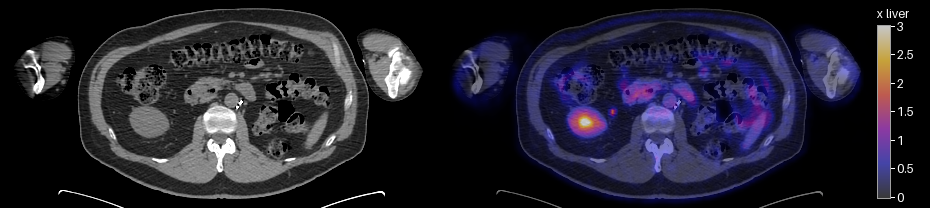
18F-FDG PET/CT, axial view; left: CT; right: fused PET/CT.
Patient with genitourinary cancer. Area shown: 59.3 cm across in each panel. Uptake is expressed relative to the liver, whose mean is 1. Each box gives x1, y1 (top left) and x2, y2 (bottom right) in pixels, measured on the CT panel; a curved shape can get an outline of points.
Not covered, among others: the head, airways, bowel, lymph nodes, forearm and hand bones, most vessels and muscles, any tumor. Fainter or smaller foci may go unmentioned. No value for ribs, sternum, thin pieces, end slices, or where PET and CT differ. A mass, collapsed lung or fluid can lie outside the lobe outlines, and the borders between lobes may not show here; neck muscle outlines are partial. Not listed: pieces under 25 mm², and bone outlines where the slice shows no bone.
The slice passes through the abdomen.
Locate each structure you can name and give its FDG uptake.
[{"structure": "right kidney", "location": "x1=129 y1=106 x2=169 y2=138", "uptake": "mean uptake 1.6 times the liver's"}, {"structure": "pancreas", "location": "x1=204 y1=79 x2=228 y2=85"}, {"structure": "spleen", "location": "x1=302 y1=109 x2=328 y2=150", "uptake": "mean uptake 0.8 times the liver's"}, {"structure": "aorta", "location": "x1=224 y1=93 x2=238 y2=107", "uptake": "mean uptake 0.8 times the liver's"}, {"structure": "inferior vena cava", "location": "x1=200 y1=96 x2=213 y2=102"}, {"structure": "left deep back muscles", "location": "x1=225 y1=149 x2=277 y2=180", "uptake": "mean uptake 0.2 times the liver's"}, {"structure": "right deep back muscles", "location": "x1=165 y1=150 x2=215 y2=180", "uptake": "mean uptake 0.2 times the liver's"}, {"structure": "left psoas", "location": "x1=238 y1=116 x2=247 y2=140"}, {"structure": "right psoas", "location": "x1=194 y1=118 x2=202 y2=140"}, {"structure": "left humerus", "location": "x1=385 y1=51 x2=408 y2=97", "uptake": "mean uptake 0.2 times the liver's"}, {"structure": "right humerus", "location": "x1=26 y1=51 x2=43 y2=92", "uptake": "mean uptake 0.2 times the liver's"}, {"structure": "vertebrae (parts of two levels)", "location": "x1=204 y1=106 x2=235 y2=120 and x1=224 y1=128 x2=231 y2=131 and x1=209 y1=129 x2=215 y2=131 and x1=227 y1=138 x2=235 y2=151 and x1=207 y1=139 x2=212 y2=147 and outline 213,144 217,145 220,149 222,146 228,144 231,150 231,152 225,152 221,157 221,166 223,169 220,171 217,168 218,158 216,152 209,149"}, {"structure": "right ribs", "location": "x1=110 y1=128 x2=115 y2=138 and x1=152 y1=158 x2=167 y2=161"}, {"structure": "left ribs", "location": "x1=345 y1=96 x2=351 y2=106 and x1=327 y1=136 x2=334 y2=145 and x1=285 y1=158 x2=294 y2=160"}]
Increased uptake in or close to the right kidney lies at x1=140 y1=116 x2=155 y2=127; peak above 3 times the liver's mean, the top of the scale.